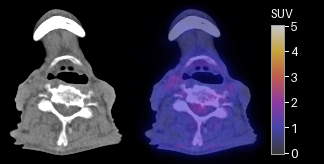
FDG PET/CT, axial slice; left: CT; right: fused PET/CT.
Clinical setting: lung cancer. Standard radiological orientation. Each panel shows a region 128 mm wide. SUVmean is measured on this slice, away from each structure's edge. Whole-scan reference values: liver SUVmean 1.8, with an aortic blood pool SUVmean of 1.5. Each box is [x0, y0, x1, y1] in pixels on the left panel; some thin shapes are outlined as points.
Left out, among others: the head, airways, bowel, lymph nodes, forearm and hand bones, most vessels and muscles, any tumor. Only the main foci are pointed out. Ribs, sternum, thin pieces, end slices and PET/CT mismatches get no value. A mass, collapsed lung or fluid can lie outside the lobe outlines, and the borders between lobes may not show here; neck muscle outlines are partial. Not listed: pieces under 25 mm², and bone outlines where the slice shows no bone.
Level of the middle cervical spine.
Outlined structures:
- Cervical vertebrae (parts of two levels): [39, 85, 95, 123] and [57, 131, 66, 144]; mean SUV 1.3